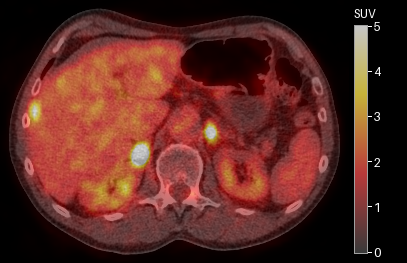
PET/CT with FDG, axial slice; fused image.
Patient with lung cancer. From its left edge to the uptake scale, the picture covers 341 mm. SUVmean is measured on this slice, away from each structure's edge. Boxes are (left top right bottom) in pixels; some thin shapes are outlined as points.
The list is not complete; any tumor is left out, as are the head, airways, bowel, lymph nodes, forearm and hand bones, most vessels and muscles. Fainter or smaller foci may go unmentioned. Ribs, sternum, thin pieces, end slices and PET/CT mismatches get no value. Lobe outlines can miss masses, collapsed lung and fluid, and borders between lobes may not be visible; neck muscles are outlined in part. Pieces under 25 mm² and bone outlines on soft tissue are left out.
The slice passes through the abdomen.
| Structure | Location | Uptake |
|---|---|---|
| left adrenal gland | (208 120 227 139) | overlapped by the focus |
| right adrenal gland | (134 139 150 156) | no mean, as the focus overlaps it |
| left kidney | (214 148 268 198) | SUVmean 2.0 |
| right kidney | (78 162 142 209) | SUVmean 2.6 |
| liver | (31 37 185 203) | SUVmean 2.1 away from the focus |
| pancreas | (263 139 273 152) | - |
| spleen | (271 130 319 203) | SUVmean 1.6 |
| stomach | (180 37 273 130) | SUVmean 0.6 |
| aorta | (168 111 199 141) | SUVmean 1.8 |
| inferior vena cava | (131 120 154 139) | SUVmean 2.2 |
| portal and splenic vein | (114 79 120 89) | - |
| left deep back muscles | (186 207 270 238) | SUVmean 0.7 |
| right deep back muscles | (89 208 174 240) | SUVmean 0.7 |
| left psoas | (204 167 214 190) | - |
| right psoas | (144 170 154 189) | - |
| vertebra | (138 144 219 212) | SUVmean 1.1 |
| right ribs | (32 77 40 93) and (23 113 28 126) and (24 157 33 173) and (52 204 68 216) and (104 213 122 220) | - |
| left ribs | (312 77 322 93) and (318 108 325 121) and (320 156 327 170) and (286 201 302 212) and (237 208 254 213) | - |
A focus of increased uptake lies over the right adrenal gland, at (131 143 148 165); peak above SUV 5, the top of the scale. A focus of increased uptake lies over the left adrenal gland, at (205 125 215 138); peak above SUV 5, the top of the scale. There is a focus of increased uptake at the edge of the liver (peak above SUV 5, the top of the scale), at (31 105 37 117).